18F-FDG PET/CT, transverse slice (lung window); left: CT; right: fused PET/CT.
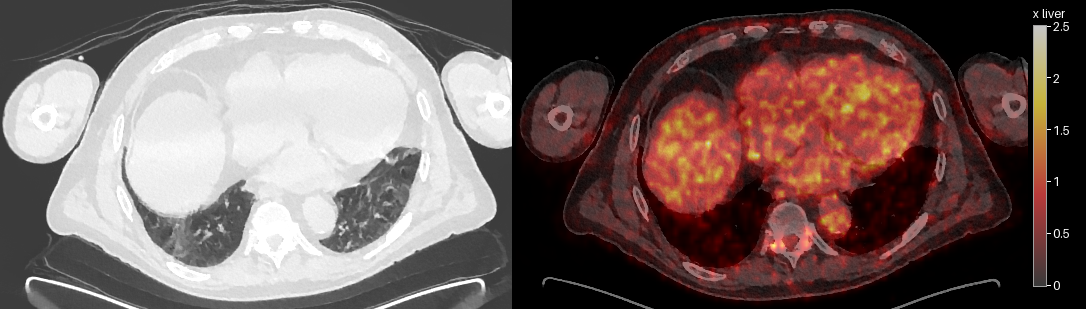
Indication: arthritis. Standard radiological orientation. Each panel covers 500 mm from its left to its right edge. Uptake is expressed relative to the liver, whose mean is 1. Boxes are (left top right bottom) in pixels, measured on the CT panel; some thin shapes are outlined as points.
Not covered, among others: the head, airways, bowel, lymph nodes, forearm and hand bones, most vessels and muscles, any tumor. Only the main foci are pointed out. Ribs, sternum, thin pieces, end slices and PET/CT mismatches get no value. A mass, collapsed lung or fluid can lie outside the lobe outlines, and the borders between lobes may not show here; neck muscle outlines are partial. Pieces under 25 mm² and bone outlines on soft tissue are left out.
Level of the lung bases and upper abdomen.
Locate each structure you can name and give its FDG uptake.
[{"structure": "liver", "location": "(126 89 226 215)", "uptake": "mean uptake on this slice 1.0 times the whole liver's mean"}, {"structure": "left lower lobe", "location": "(319 147 421 252)", "uptake": "mean uptake 0.2 times the liver's"}, {"structure": "right lower lobe", "location": "(121 169 255 268)", "uptake": "mean uptake 0.2 times the liver's"}, {"structure": "myocardium", "location": "outline 374,70 393,74 404,88 407,96 404,124 394,143 382,155 362,166 340,169 332,160 335,156 356,150 385,132 397,112 397,91 387,80 371,81 361,87 350,103 331,119 322,146 312,138 314,114 348,82", "uptake": "mean uptake 1.2 times the liver's"}, {"structure": "left atrium", "location": "(275 147 320 180)", "uptake": "mean uptake 1.1 times the liver's"}, {"structure": "right atrium", "location": "(232 74 299 152)", "uptake": "mean uptake 1.0 times the liver's"}, {"structure": "left ventricle", "location": "(321 81 397 158)", "uptake": "mean uptake 1.0 times the liver's"}, {"structure": "right ventricle", "location": "(282 54 373 113)", "uptake": "mean uptake 1.0 times the liver's"}, {"structure": "aorta", "location": "(302 195 335 232)", "uptake": "mean uptake 1.0 times the liver's"}, {"structure": "inferior vena cava", "location": "(232 141 260 165)"}, {"structure": "left deep back muscles", "location": "(281 254 336 280)", "uptake": "mean uptake 0.3 times the liver's"}, {"structure": "right deep back muscles", "location": "(223 258 273 284)", "uptake": "mean uptake 0.3 times the liver's"}, {"structure": "left humerus", "location": "(487 92 510 117)", "uptake": "mean uptake 0.2 times the liver's"}, {"structure": "right humerus", "location": "(30 104 56 131)", "uptake": "mean uptake 0.3 times the liver's"}, {"structure": "sternum", "location": "(264 27 282 32)"}, {"structure": "vertebrae (parts of two levels)", "location": "(252 202 296 249) and (255 247 294 267)", "uptake": "mean uptake 0.2 times the liver's"}, {"structure": "right ribs", "location": "(151 50 174 72) and (114 114 123 150) and (117 187 131 220) and (242 230 255 257) and (167 262 210 280)"}, {"structure": "left ribs", "location": "(371 46 390 63) and (417 93 430 120) and (420 153 428 181) and outline 409,213 410,221 393,241 371,257 363,258 384,244 386,236 and outline 296,224 304,237 321,252 326,253 327,257 318,257 302,248 293,234"}]